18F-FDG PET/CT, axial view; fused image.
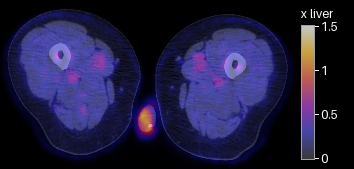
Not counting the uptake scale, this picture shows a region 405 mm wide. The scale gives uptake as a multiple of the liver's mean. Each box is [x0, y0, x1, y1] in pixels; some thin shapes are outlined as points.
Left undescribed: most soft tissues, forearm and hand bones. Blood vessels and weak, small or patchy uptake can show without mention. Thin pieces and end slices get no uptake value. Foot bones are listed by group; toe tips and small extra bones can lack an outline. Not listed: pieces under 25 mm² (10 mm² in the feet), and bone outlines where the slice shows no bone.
The slice passes through the thighs.
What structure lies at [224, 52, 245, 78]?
Left femur, about 0.3 x liver.
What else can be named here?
Right femur: [49, 43, 70, 69]; about 0.3 x liver